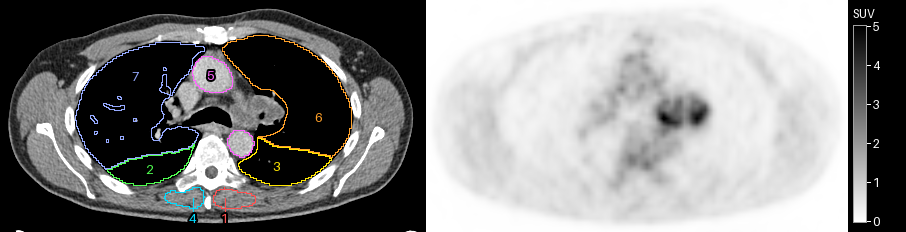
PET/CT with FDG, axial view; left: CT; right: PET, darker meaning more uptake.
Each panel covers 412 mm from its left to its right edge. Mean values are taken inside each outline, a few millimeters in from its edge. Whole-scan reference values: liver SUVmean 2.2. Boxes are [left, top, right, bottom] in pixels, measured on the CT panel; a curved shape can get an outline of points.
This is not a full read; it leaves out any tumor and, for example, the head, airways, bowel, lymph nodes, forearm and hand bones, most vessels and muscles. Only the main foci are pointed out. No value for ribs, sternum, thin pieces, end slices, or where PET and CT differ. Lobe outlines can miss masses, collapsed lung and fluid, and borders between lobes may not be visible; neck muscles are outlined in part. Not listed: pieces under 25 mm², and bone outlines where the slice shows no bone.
Chest.
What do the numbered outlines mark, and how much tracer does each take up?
1: left deep back muscles, SUVmean 0.7
2: right lower lobe, SUVmean 0.6, well below the liver
3: left lower lobe, SUVmean 0.6, well below the liver
4: right deep back muscles, SUVmean 0.8
5: aorta, SUVmean 1.6, below the liver
6: left upper lobe, SUVmean 0.4, well below the liver
7: right upper lobe, SUVmean 0.4, well below the liver
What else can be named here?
Left scapula: outline 375,127 382,129 383,136 369,147 362,161 345,179 335,194 341,179 363,155
Right scapula: outline 42,123 48,123 51,126 59,151 84,179 92,197 88,195 82,180 63,161 53,141 47,135 37,131 37,125
Sternum: [197, 27, 233, 43]
Vertebrae (parts of two levels): [176, 138, 243, 191] and [205, 196, 209, 208]; SUVmean 1.6
Right ribs: [76, 67, 94, 92] and [65, 107, 74, 134] and [76, 147, 91, 168] and [184, 158, 194, 174] and [101, 176, 132, 194]
Left ribs: [322, 56, 345, 80] and [352, 93, 360, 117] and [344, 132, 357, 157] and [228, 160, 238, 175] and [299, 167, 334, 192]
Focal uptake in the chest, left of the midline, next to the aorta, at [232, 109, 249, 126]: peak above SUV 5, the top of the scale. A focus of increased uptake lies in the chest, left of the midline, next to the left upper lobe, at [263, 105, 280, 124]; peak SUV 4.8 in this picture.